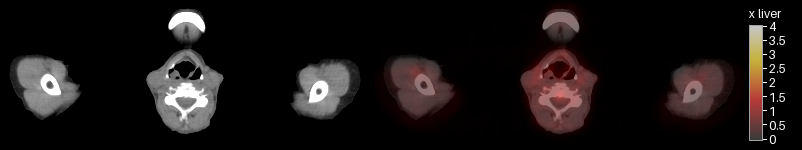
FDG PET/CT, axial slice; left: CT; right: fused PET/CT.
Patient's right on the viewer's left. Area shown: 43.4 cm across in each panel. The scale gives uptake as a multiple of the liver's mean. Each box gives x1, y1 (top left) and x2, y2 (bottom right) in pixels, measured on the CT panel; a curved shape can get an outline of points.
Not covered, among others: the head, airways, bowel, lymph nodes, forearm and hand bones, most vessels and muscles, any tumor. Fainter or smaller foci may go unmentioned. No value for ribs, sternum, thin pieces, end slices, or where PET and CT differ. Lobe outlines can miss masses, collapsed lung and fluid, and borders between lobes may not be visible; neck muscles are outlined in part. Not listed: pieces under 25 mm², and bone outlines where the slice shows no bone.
Level of the middle cervical spine.
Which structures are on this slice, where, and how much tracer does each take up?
| Structure | Location | Uptake |
|---|---|---|
| left humerus | x1=310 y1=81 x2=328 y2=101 | mean uptake 0.3 times the liver's |
| right humerus | x1=41 y1=74 x2=59 y2=94 | mean uptake 0.3 times the liver's |
| cervical vertebrae (parts of two levels) | x1=182 y1=83 x2=190 y2=85 and x1=165 y1=86 x2=206 y2=119 | - |